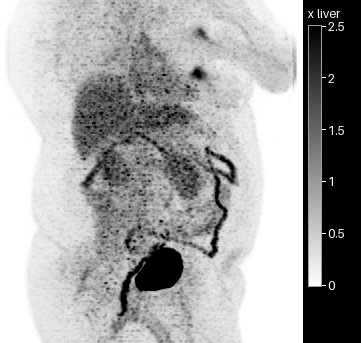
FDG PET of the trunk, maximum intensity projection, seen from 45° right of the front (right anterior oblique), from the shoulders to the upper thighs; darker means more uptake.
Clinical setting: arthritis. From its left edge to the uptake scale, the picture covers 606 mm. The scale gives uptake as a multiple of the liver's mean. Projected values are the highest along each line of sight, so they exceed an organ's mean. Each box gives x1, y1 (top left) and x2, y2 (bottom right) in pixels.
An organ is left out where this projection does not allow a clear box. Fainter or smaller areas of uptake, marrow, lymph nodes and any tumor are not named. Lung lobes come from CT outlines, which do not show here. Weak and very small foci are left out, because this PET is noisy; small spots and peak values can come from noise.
From top to bottom:
- Liver: x1=71 y1=69 x2=200 y2=160; projected value about 1.6 x the liver's mean
- Right kidney: x1=93 y1=141 x2=136 y2=189; peak above 2.5 times the liver's mean, the top of the scale
- Left kidney: x1=159 y1=143 x2=203 y2=201; peak above 2.5 times the liver's mean, the top of the scale
- Urinary bladder: x1=125 y1=243 x2=184 y2=294; peak above 2.5 times the liver's mean, the top of the scale
Focal uptake in or next to an arm or hand, at x1=191 y1=65 x2=203 y2=79: peak above 2.5 times the liver's mean, the top of the scale. A focus of increased uptake lies in or next to an arm or hand, at x1=195 y1=27 x2=208 y2=40; peak uptake 2.1 times the liver's mean.
Further increased uptake at x1=208 y1=173 x2=228 y2=258, x1=218 y1=155 x2=235 y2=179, x1=82 y1=171 x2=95 y2=187 and x1=123 y1=235 x2=132 y2=249 (highest among them: peak above 2.5 times the liver's mean, the top of the scale) lies outside the named organs, though on this projection it may overlap them. There is also increased uptake at x1=117 y1=274 x2=129 y2=316 on this projection (peak above 2.5 times the liver's mean, the top of the scale).